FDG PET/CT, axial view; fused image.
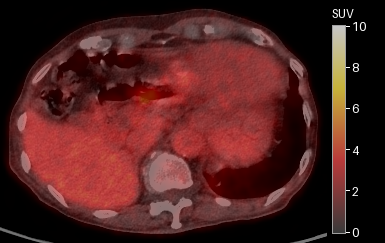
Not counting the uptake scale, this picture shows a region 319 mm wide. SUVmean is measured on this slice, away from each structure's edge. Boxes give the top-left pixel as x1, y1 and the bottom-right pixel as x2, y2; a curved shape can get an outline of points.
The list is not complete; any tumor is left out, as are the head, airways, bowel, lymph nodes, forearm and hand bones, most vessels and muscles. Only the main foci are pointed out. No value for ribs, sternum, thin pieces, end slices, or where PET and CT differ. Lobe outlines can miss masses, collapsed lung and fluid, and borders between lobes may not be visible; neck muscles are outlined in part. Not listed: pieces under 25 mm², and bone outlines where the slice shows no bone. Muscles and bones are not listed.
Lower chest and upper abdomen.
The right adrenal gland is at x1=130 y1=153 x2=142 y2=170. Liver x1=26 y1=110 x2=138 y2=207 and x1=192 y1=70 x2=251 y2=107 and x1=141 y1=114 x2=162 y2=135 and x1=172 y1=61 x2=185 y2=77: SUVmean about 3.5. Left lower lobe outline 290,91 299,99 305,122 305,146 291,177 282,186 259,197 232,198 216,194 209,186 206,173 249,164 281,140: SUVmean about 1.1, well below the liver. The pancreas is at x1=119 y1=107 x2=134 y2=115. Spleen: x1=247 y1=151 x2=259 y2=157. Stomach, x1=198 y1=96 x2=269 y2=157, SUVmean about 2.9, below the liver. Aorta, x1=170 y1=128 x2=202 y2=155, SUVmean about 3.2, similar to the liver. Inferior vena cava x1=127 y1=128 x2=155 y2=152: SUVmean about 3.2, similar to the liver.